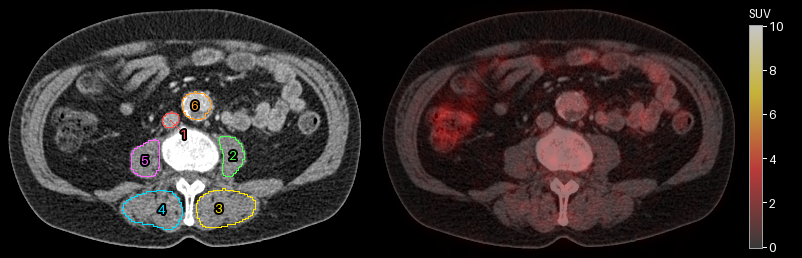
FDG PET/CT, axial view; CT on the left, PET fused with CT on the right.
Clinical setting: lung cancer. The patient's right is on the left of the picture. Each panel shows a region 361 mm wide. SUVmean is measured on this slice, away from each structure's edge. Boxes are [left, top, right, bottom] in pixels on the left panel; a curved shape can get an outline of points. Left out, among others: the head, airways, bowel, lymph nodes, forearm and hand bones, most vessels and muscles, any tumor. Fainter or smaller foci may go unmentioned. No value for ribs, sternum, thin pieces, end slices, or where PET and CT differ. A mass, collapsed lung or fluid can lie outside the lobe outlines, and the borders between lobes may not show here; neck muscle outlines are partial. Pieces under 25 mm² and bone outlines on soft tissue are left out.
Abdomen.
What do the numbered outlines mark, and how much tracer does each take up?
1: inferior vena cava
2: left psoas, SUVmean 0.8
3: left deep back muscles, SUVmean 0.7
4: right deep back muscles, SUVmean 0.8
5: right psoas, SUVmean 0.7
6: aorta, SUVmean 1.4
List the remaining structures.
Vertebra: [162, 130, 218, 170] and [177, 180, 204, 224]; SUVmean 1.6